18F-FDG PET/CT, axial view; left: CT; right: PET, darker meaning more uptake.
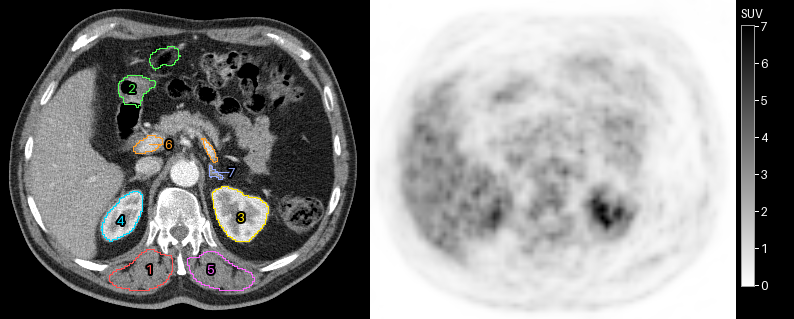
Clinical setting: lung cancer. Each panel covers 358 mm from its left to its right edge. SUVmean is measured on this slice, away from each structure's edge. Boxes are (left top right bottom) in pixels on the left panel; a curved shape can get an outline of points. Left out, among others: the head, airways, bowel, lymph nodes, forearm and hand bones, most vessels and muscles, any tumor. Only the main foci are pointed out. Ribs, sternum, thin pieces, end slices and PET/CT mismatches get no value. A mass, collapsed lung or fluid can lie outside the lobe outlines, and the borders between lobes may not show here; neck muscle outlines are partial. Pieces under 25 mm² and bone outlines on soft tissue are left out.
Abdominal level.
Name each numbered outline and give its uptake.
1: right deep back muscles, SUVmean 0.9
2: stomach, SUVmean 2.0
3: left kidney, SUVmean 4.0
4: right kidney, SUVmean 3.8
5: left deep back muscles, SUVmean 0.7
6: portal and splenic vein, SUVmean 2.0
7: left adrenal gland
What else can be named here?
Right adrenal gland: (130 174 149 181)
Liver: (30 66 125 257); SUVmean 2.8
Pancreas: (158 111 226 148); SUVmean 1.8
Aorta: (170 160 198 187); SUVmean 2.5
Inferior vena cava: (135 157 162 174); SUVmean 2.3
Vertebrae (parts of two levels): (155 188 203 254) and (178 254 185 274); SUVmean 2.7
Right ribs: (41 83 52 104) and (26 138 32 159) and (29 198 46 231) and (146 222 157 244) and (76 260 106 270)
Left ribs: (324 93 332 110) and (335 137 340 154) and (329 188 339 213) and (203 222 216 246) and (259 255 295 270)
On PET there is increased uptake at (220 195 253 228), in or next to the left kidney (peak above SUV 7, the top of the scale). Increased uptake in or close to the right kidney lies at (118 206 131 227); peak SUV 5.8 in this picture.